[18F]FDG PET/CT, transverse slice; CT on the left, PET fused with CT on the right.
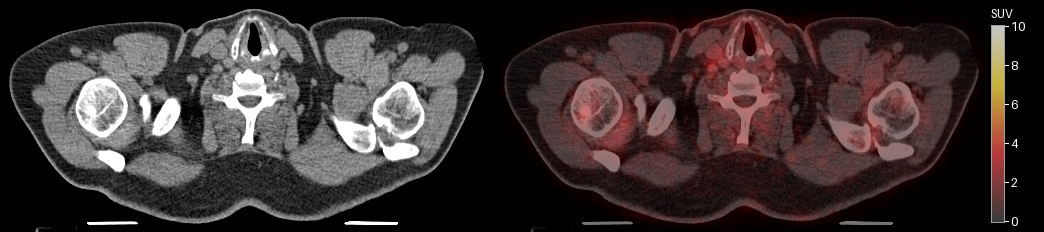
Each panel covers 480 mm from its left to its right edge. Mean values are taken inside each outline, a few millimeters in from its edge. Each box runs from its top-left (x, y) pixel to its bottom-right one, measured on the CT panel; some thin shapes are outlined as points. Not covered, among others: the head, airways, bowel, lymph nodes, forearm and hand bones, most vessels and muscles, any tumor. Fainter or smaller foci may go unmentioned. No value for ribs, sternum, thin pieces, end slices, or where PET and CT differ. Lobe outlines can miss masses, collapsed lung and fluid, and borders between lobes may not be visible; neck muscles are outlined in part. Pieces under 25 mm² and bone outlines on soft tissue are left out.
The slice passes through the lower neck.
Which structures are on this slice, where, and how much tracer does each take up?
[{"structure": "left deep back muscles (part)", "location": "(257, 108) to (282, 147)", "uptake": "SUVmean about 1.3"}, {"structure": "right deep back muscles (part)", "location": "(214, 111) to (241, 144)", "uptake": "SUVmean about 1.1"}, {"structure": "left clavicle", "location": "(336, 120) to (376, 151)", "uptake": "SUVmean about 1.4"}, {"structure": "right clavicle", "location": "(142, 100) to (178, 135)", "uptake": "SUVmean about 0.9"}, {"structure": "left humerus", "location": "(373, 81) to (423, 139)", "uptake": "SUVmean about 1.0"}, {"structure": "right humerus", "location": "(76, 79) to (127, 137)", "uptake": "SUVmean about 1.3"}, {"structure": "left scapula", "location": "(376, 130) to (417, 159)", "uptake": "SUVmean about 0.8"}, {"structure": "right scapula", "location": "(96, 150) to (123, 170) and (141, 96) to (150, 125)", "uptake": "SUVmean about 0.9"}, {"structure": "cervical vertebrae (parts of two levels)", "location": "(236, 71) to (262, 83) and outline (234, 82) (247, 93) (264, 87) (265, 93) (284, 96) (263, 106) (255, 114) (252, 143) (242, 141) (247, 130) (247, 116) (238, 106) (228, 106) (213, 96) (232, 96)"}]